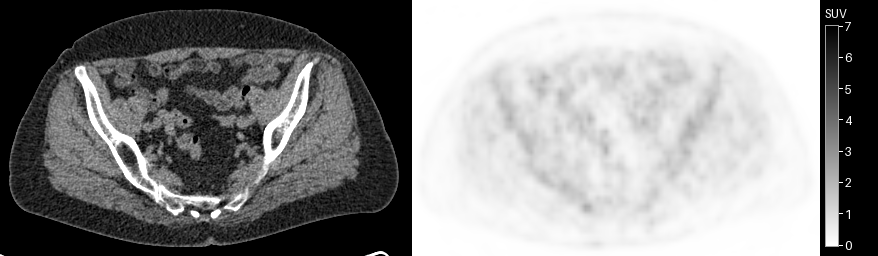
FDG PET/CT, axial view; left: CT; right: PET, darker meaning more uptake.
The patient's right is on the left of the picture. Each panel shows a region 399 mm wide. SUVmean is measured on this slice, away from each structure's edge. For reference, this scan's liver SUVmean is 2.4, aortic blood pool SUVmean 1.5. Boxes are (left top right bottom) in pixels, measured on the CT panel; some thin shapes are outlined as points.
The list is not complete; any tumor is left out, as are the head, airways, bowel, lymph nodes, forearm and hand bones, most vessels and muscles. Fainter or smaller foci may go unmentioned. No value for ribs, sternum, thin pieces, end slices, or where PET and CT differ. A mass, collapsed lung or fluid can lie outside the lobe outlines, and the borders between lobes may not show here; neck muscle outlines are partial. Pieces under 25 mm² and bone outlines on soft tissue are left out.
Pelvic level.
Structures:
- Left iliac artery: (248 114 255 123)
- Right iliac artery: (144 122 152 130)
- Left iliac vein: (238 116 250 127)
- Right iliac vein: (151 119 161 127)
- Left gluteus maximus: outline 344,145 352,145 355,151 354,172 346,178 295,196 260,215 248,216 244,212 245,205 279,177; mean SUV 0.6
- Right gluteus maximus: outline 48,154 70,167 110,180 136,196 155,202 166,211 167,220 163,223 141,220 61,189 48,173; mean SUV 0.5
- Left gluteus medius: (284 71 350 164); mean SUV 0.7
- Right gluteus medius: (47 90 117 173); mean SUV 0.7
- Left gluteus minimus: outline 318,68 329,71 320,109 297,135 293,135 310,99 311,74; mean SUV 0.7
- Right gluteus minimus: outline 71,80 80,88 84,112 106,144 106,150 99,149 76,123 67,96; mean SUV 0.7
- Left iliopsoas muscle: outline 301,57 306,64 298,74 283,109 269,121 259,118 248,103 250,91 277,87; mean SUV 0.8
- Right iliopsoas muscle: (94 79 144 133); mean SUV 0.8
- Left iliac bone: outline 315,59 307,79 303,113 290,131 283,149 265,164 265,128 287,106 299,74; mean SUV 1.7
- Right iliac bone: outline 77,67 84,67 110,123 137,145 147,175 157,185 155,196 131,183 107,142 91,123 84,87 74,72; mean SUV 1.4
- Sacrum: (156 185 221 218) and (224 190 247 210); mean SUV 1.4